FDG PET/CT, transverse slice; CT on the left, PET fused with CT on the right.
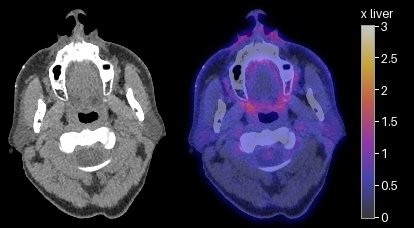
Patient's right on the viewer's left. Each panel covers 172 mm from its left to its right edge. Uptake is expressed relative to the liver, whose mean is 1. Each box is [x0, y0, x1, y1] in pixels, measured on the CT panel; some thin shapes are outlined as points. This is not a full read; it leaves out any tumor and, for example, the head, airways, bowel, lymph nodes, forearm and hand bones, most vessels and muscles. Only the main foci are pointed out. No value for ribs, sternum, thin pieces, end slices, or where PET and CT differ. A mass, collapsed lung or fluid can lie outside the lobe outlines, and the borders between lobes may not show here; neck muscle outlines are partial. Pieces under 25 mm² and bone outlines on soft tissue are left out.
Level of the upper cervical spine.
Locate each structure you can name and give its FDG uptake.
Cervical vertebrae (parts of two levels): [60, 128, 105, 152] and [106, 133, 115, 147] and [83, 162, 107, 170]; mean uptake 0.5 times the liver's
There is a focus of increased uptake at the level of the upper neck, right of the midline, in front of the spine (peak uptake 1.6 times the liver's mean), at [65, 102, 74, 110].